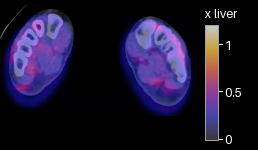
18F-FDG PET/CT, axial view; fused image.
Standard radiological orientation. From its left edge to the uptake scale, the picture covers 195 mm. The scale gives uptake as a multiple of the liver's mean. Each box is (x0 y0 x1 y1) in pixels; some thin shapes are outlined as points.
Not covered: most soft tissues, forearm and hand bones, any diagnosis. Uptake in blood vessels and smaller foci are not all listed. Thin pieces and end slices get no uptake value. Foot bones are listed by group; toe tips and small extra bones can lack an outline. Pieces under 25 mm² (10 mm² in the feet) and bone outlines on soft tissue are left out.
Ankle or foot level.
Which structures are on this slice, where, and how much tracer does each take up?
Left metatarsals, (136 21 185 80), about 0.2 x liver. Right metatarsals outline 50,14 59,16 62,21 57,35 54,38 45,34 40,36 22,74 17,75 14,54 18,41 35,20 44,21: about 0.2 x liver.